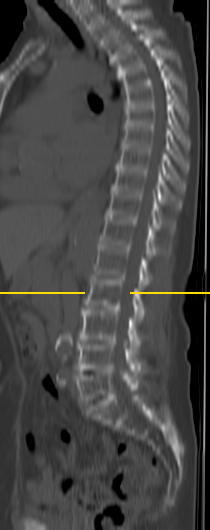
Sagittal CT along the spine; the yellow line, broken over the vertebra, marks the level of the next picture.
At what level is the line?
The slice is at L2.
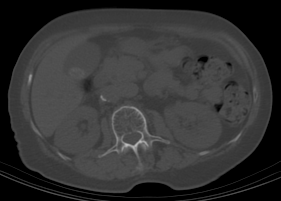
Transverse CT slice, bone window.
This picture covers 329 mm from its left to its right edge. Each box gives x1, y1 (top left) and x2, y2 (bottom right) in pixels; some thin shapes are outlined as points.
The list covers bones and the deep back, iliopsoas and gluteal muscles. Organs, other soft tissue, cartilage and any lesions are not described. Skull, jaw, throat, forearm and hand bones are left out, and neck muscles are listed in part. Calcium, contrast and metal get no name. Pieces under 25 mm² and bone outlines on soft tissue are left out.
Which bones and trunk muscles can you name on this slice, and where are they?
Labeled structures:
L2 vertebra: outline 122,106 139,110 145,119 148,133 169,142 154,140 149,147 139,143 136,147 138,159 131,147 125,147 120,153 111,151 99,156 116,143 111,118
Left 10th rib: x1=253 y1=87 x2=257 y2=101
Left 11th rib: x1=230 y1=132 x2=241 y2=143
Left 12th rib: x1=199 y1=151 x2=209 y2=155
Right 10th rib: x1=28 y1=74 x2=31 y2=84
Right 11th rib: x1=31 y1=123 x2=40 y2=136
Right 12th rib: x1=57 y1=152 x2=69 y2=159
Left deep back muscles: x1=144 y1=145 x2=190 y2=170
Right deep back muscles: x1=79 y1=155 x2=135 y2=177
Left psoas: x1=152 y1=112 x2=168 y2=135
Right psoas: x1=101 y1=121 x2=111 y2=144